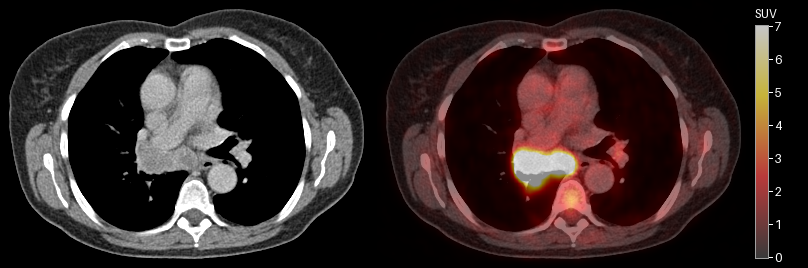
PET/CT with FDG, transverse slice; CT on the left, PET fused with CT on the right.
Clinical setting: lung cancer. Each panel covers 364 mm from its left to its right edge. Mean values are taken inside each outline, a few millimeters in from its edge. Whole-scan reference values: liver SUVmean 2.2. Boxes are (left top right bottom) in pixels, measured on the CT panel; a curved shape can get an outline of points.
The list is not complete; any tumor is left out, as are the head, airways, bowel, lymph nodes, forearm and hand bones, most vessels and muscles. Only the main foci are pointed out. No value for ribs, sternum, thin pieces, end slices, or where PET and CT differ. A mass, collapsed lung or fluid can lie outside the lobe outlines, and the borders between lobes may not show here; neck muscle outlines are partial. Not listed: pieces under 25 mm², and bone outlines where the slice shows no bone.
Chest.
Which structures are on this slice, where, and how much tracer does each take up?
Left lower lobe (213 157 300 224): SUVmean 0.6, well below the liver. Right lower lobe (111 178 184 230): SUVmean 0.7, well below the liver. Left upper lobe (173 39 304 173): SUVmean 0.4, well below the liver. Right upper lobe (68 46 167 222): SUVmean 0.4, well below the liver. Aorta, (141 73 175 107) and (207 163 237 193), SUVmean 1.4, below the liver. The pulmonary artery is at outline 191,68 203,68 210,74 209,99 204,110 190,123 183,138 161,154 160,164 145,167 141,161 142,148 176,112 182,76 and (241 151 249 162), SUVmean 1.6, below the liver. The left deep back muscles are at (202 228 235 245), SUVmean 1.2. The right deep back muscles are at (159 230 190 245), SUVmean 0.9. Left scapula at (315 132 335 184). The right scapula is at (43 154 67 206). Sternum: (166 38 189 50). Vertebrae (parts of two levels), (178 180 209 213) and (179 217 187 222) and (201 219 209 224) and (178 223 210 241), SUVmean 3.0. Right ribs: (102 42 129 61) and (62 96 73 119) and (61 134 67 158) and (71 182 100 224) and (144 206 180 234). Left ribs: (231 37 264 56) and (285 76 300 96) and (304 120 310 148) and (276 183 301 221) and (208 206 225 225).
Increased uptake in the chest, right of the midline, next to the right lower lobe and the right upper lobe covers (134 148 201 192) (peak above SUV 7, the top of the scale).